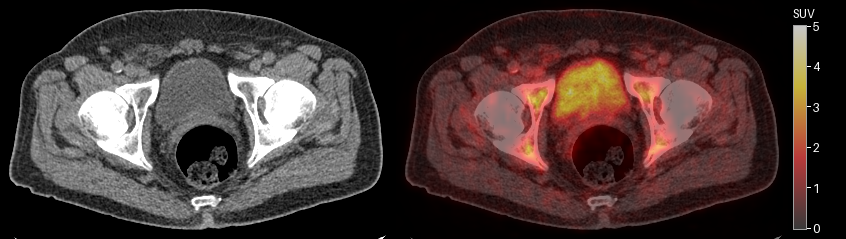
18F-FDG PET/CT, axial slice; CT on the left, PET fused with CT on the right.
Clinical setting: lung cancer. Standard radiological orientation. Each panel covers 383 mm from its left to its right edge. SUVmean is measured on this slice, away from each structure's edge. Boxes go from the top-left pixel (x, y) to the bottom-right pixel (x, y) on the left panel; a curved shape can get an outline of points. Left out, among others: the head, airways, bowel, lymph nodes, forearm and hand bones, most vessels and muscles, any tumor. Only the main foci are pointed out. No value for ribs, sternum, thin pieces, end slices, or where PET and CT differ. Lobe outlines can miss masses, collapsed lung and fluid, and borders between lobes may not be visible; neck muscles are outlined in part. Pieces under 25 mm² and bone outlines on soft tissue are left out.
Pelvis.
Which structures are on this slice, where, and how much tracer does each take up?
[{"structure": "bladder", "location": "(155, 58) to (234, 126)", "uptake": "SUV up to 4.3 here"}, {"structure": "left femoral artery", "location": "(263, 51) to (274, 64)"}, {"structure": "right femoral artery", "location": "(112, 62) to (122, 72)"}, {"structure": "left femoral vein", "location": "(249, 59) to (262, 70)"}, {"structure": "right femoral vein", "location": "(124, 65) to (137, 76)"}, {"structure": "left gluteus maximus", "location": "outline (351, 136) (357, 140) (356, 152) (351, 170) (345, 175) (284, 190) (248, 207) (231, 207) (227, 202) (241, 186) (266, 171) (309, 151) (337, 145)", "uptake": "mean SUV 0.5"}, {"structure": "right gluteus maximus", "location": "outline (40, 153) (75, 162) (96, 163) (173, 197) (182, 210) (179, 215) (161, 215) (100, 193) (60, 184) (40, 169) (37, 159)", "uptake": "mean SUV 0.5"}, {"structure": "left gluteus medius", "location": "(324, 128) to (343, 142)"}, {"structure": "right gluteus medius", "location": "(37, 96) to (66, 153)", "uptake": "mean SUV 0.6"}, {"structure": "left gluteus minimus", "location": "(321, 80) to (331, 119)"}, {"structure": "right gluteus minimus", "location": "outline (60, 113) (65, 117) (68, 127) (88, 145) (86, 147) (69, 141) (58, 132) (55, 122)"}, {"structure": "left iliopsoas muscle", "location": "(269, 53) to (310, 78)", "uptake": "mean SUV 0.6"}, {"structure": "right iliopsoas muscle", "location": "(77, 65) to (114, 85)", "uptake": "mean SUV 0.7"}, {"structure": "left pelvic bone around the acetabulum", "location": "outline (227, 73) (273, 80) (270, 90) (257, 97) (257, 115) (264, 123) (268, 120) (294, 129) (294, 135) (288, 141) (269, 150) (253, 165) (249, 165) (247, 160) (251, 158) (255, 145) (254, 123) (244, 100) (229, 87)", "uptake": "mean SUV 1.8"}, {"structure": "right pelvic bone around the acetabulum", "location": "outline (154, 79) (159, 79) (159, 88) (156, 98) (146, 106) (140, 131) (140, 147) (148, 163) (146, 169) (103, 149) (98, 142) (117, 136) (127, 126) (128, 131) (134, 124) (134, 106) (124, 104) (115, 95) (115, 89)", "uptake": "mean SUV 2.0"}, {"structure": "coccyx or lowest sacrum", "location": "(192, 196) to (217, 207)"}, {"structure": "left femur", "location": "(264, 79) to (316, 130)", "uptake": "mean SUV 0.5"}, {"structure": "right femur", "location": "(78, 90) to (128, 140)", "uptake": "mean SUV 0.6"}]